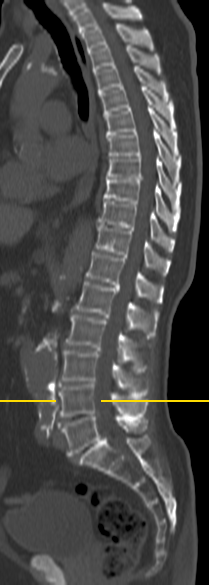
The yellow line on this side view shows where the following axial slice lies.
The line runs through the body of L4.
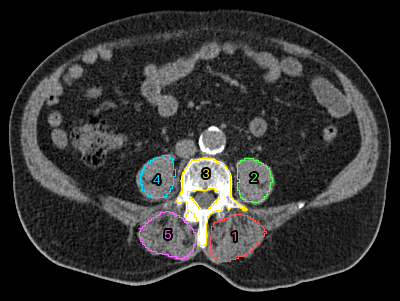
Axial CT, soft-tissue window.
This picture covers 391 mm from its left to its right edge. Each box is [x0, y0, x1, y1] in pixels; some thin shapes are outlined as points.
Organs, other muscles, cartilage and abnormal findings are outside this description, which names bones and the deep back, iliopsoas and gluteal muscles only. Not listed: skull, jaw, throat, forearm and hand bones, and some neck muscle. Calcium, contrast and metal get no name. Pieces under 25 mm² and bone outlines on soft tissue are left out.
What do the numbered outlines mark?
1: left deep back muscles
2: left psoas
3: L4 vertebra
4: right psoas
5: right deep back muscles
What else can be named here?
Part of L3: [187, 212, 193, 219]
Left ilium: [294, 202, 303, 208]